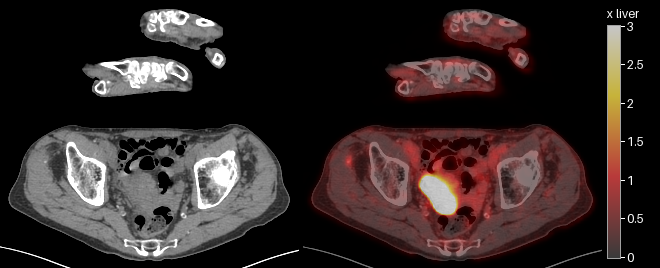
[18F]FDG PET/CT, axial slice; CT on the left, PET fused with CT on the right.
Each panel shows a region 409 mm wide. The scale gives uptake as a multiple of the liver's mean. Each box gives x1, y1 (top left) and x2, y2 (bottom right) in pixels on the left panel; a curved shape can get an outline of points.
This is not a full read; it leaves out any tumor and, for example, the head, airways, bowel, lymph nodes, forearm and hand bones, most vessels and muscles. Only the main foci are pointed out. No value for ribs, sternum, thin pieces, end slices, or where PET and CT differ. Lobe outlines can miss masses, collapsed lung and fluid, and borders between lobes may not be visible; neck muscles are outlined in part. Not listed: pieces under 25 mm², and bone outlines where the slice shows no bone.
Pelvic level.
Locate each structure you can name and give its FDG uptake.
| Structure | Location | Uptake |
|---|---|---|
| left external iliac or femoral artery | x1=195 y1=142 x2=203 y2=150 | - |
| right external iliac or femoral artery | x1=99 y1=140 x2=108 y2=149 | - |
| left external iliac or femoral vein | x1=185 y1=148 x2=196 y2=167 | mean uptake 0.9 times the liver's |
| right iliac vein | x1=107 y1=145 x2=115 y2=166 | mean uptake 0.9 times the liver's |
| left gluteus maximus | outline 267,201 259,215 242,222 237,227 188,249 182,249 179,246 188,235 204,225 | mean uptake 0.2 times the liver's |
| right gluteus maximus | outline 30,196 44,205 107,225 116,233 123,245 113,246 96,236 45,216 35,208 | mean uptake 0.3 times the liver's |
| left gluteus medius | outline 257,149 262,149 266,153 273,168 268,199 249,208 219,213 239,198 253,182 256,174 | mean uptake 0.3 times the liver's |
| right gluteus medius | x1=28 y1=150 x2=69 y2=207 | mean uptake 0.3 times the liver's |
| left gluteus minimus | outline 245,151 250,153 251,160 249,181 236,197 228,204 221,206 222,201 242,173 | mean uptake 0.3 times the liver's |
| right gluteus minimus | outline 51,146 56,148 63,175 80,200 65,193 54,176 47,159 47,151 | mean uptake 0.3 times the liver's |
| left iliopsoas | x1=201 y1=133 x2=234 y2=155 | mean uptake 0.3 times the liver's |
| right iliopsoas | x1=61 y1=132 x2=105 y2=160 | mean uptake 0.3 times the liver's |
| left ilium and acetabulum | x1=194 y1=151 x2=238 y2=208 | mean uptake 0.2 times the liver's |
| right hip bone | x1=67 y1=142 x2=105 y2=205 | mean uptake 0.3 times the liver's |
| sacrum | x1=125 y1=240 x2=176 y2=255 | mean uptake 0.4 times the liver's |
There is also increased uptake at x1=116 y1=175 x2=153 y2=214 (peak above 3 times the liver's mean, the top of the scale).